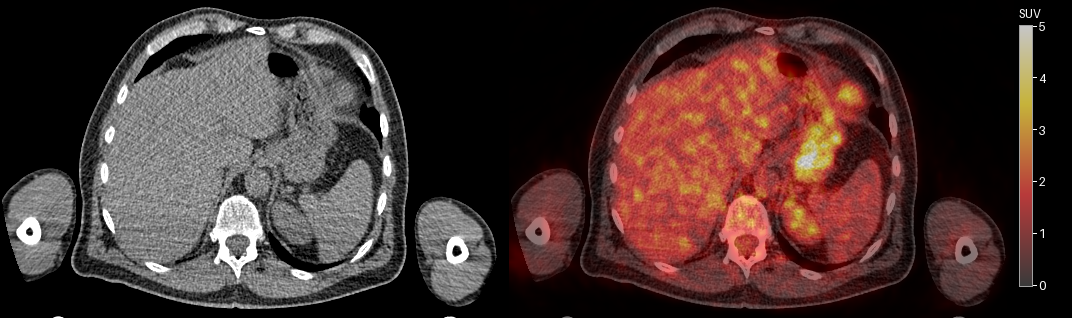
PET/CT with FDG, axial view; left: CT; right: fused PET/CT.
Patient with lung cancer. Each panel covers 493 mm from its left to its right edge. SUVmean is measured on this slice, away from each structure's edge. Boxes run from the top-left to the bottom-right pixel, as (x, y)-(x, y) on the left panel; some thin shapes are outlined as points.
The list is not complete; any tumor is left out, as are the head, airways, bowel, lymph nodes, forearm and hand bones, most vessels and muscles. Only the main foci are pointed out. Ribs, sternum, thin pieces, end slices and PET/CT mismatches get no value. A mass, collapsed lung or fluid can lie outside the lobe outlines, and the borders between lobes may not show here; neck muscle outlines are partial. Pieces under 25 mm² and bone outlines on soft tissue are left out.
Level of the lung bases and upper abdomen.
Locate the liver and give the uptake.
At (107, 40)-(280, 261); mean SUV 2.0.
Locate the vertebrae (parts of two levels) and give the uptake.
At (214, 196)-(262, 263) and outline (223, 254) (233, 256) (237, 261) (241, 256) (245, 257) (248, 254) (256, 254) (256, 256) (240, 267) (237, 278) (234, 268) (221, 258); mean SUV 2.2.
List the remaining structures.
Stomach with its contents: (264, 50)-(336, 181); mean SUV 2.6; within 1 cm of its outline or inside it: peak above the display maximum of SUV 5
Middle lobe of the right lung: outline (194, 36) (197, 38) (140, 75) (147, 60) (155, 53) (174, 40)
Lower lobe of the left lung: outline (271, 236) (295, 261) (312, 267) (318, 265) (327, 267) (308, 270) (284, 261) (272, 246)
Right ribs: (118, 85)-(126, 103) and (106, 127)-(114, 141) and (101, 164)-(106, 181) and (103, 210)-(113, 230) and (211, 234)-(216, 240) and (144, 262)-(166, 270)
Left humerus: (446, 236)-(467, 263); mean SUV 0.4
Heart muscle: (338, 90)-(348, 103)
Left kidney: (272, 202)-(310, 244); mean SUV 2.5, above the liver
Upper lobe of the left lung: (361, 105)-(380, 133)
Spleen: (298, 159)-(373, 261); mean SUV 1.4, below the liver
Left adrenal: (281, 188)-(290, 193)
Right paraspinal muscles: (172, 261)-(231, 289); mean SUV 0.8
Aorta: (244, 168)-(270, 195); mean SUV 1.6, below the liver
Left ribs: (358, 58)-(373, 81) and (380, 114)-(387, 135) and (385, 156)-(390, 175) and (378, 193)-(385, 213) and (352, 239)-(373, 261) and (292, 270)-(313, 278)
Right humerus: (17, 216)-(40, 244); mean SUV 0.6
Sternum: (248, 27)-(264, 34)
IVC: (220, 154)-(233, 166)
Left paraspinal muscles: (243, 262)-(305, 295); mean SUV 0.8